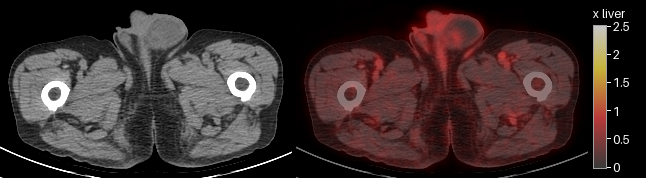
[18F]FDG PET/CT, axial view; CT on the left, PET fused with CT on the right.
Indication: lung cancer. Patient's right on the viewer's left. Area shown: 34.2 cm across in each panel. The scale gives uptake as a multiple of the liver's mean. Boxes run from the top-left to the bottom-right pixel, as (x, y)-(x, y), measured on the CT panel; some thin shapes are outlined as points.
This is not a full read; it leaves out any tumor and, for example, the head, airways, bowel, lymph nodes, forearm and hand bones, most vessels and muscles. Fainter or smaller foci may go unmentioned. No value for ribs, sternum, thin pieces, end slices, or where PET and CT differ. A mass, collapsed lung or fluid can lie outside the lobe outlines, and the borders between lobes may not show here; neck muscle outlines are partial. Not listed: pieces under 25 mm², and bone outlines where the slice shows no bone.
Upper thighs.
| Structure | Location | Uptake |
|---|---|---|
| left gluteus maximus | (196, 113)-(257, 155) | mean uptake 0.3 times the liver's |
| right gluteus maximus | (45, 124)-(115, 157) | mean uptake 0.3 times the liver's |
| left femur | (227, 71)-(255, 100) | mean uptake 0.3 times the liver's |
| right femur | (41, 81)-(68, 110) | mean uptake 0.3 times the liver's |